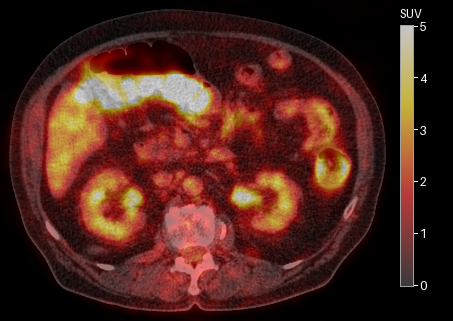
FDG PET/CT, axial slice; PET fused with CT.
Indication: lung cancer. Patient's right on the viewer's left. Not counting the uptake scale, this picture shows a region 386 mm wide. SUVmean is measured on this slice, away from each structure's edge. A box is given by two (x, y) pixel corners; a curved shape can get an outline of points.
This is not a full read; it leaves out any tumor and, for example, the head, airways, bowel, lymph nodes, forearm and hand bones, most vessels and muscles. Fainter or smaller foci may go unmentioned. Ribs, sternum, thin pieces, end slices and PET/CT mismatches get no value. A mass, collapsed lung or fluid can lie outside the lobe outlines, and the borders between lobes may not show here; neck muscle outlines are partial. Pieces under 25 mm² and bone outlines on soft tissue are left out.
The slice passes through the abdomen.
Outlined structures:
- Left kidney: (252, 172)-(300, 233); SUVmean 2.9, similar to the liver
- Right kidney: (79, 169)-(145, 239); SUVmean 3.0, similar to the liver
- Liver: (45, 83)-(108, 197); SUVmean 2.9
- Pancreas: (153, 135)-(183, 160); SUVmean 1.4, below the liver
- Aorta: (181, 175)-(203, 194); SUVmean 2.5, similar to the liver
- Inferior vena cava: (153, 171)-(172, 186)
- Left deep back muscles: (204, 260)-(275, 297); SUVmean 0.9
- Right deep back muscles: (107, 266)-(186, 299); SUVmean 1.1
- Left psoas: (222, 223)-(232, 248)
- Right psoas: (155, 229)-(163, 251)
- Vertebrae (parts of two levels): (166, 204)-(215, 248) and (202, 252)-(217, 268) and (170, 257)-(183, 271) and outline (202, 261) (205, 261) (209, 268) (198, 274) (195, 280) (198, 291) (193, 294) (189, 291) (192, 275) (179, 270) (179, 268) (182, 263) (185, 263) (191, 266) (194, 271); SUVmean 1.3
- Right ribs: (45, 221)-(58, 237) and (96, 263)-(112, 270)
- Left ribs: (344, 197)-(357, 217) and (284, 260)-(302, 268)
On PET there is increased uptake at (234, 191)-(255, 203), in or next to the left kidney (peak above SUV 5, the top of the scale). Increased uptake in or close to the right kidney lies at (92, 191)-(102, 202) and (128, 191)-(139, 210); brightest of these: peak above SUV 5, the top of the scale.
There is also increased uptake at (341, 161)-(347, 176) and (317, 162)-(323, 174) (highest among them: peak above SUV 5, the top of the scale), outside the named organs. Uptake is also increased at (74, 73)-(208, 113) (peak above SUV 5, the top of the scale).